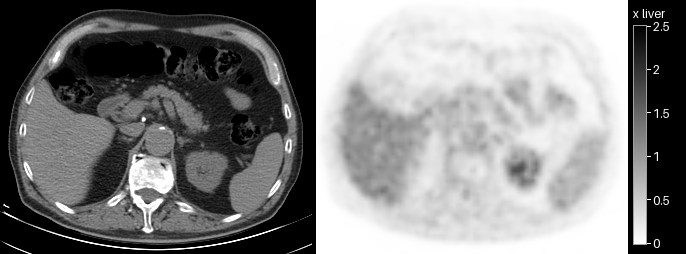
FDG PET/CT, axial slice; left: CT; right: PET, darker meaning more uptake.
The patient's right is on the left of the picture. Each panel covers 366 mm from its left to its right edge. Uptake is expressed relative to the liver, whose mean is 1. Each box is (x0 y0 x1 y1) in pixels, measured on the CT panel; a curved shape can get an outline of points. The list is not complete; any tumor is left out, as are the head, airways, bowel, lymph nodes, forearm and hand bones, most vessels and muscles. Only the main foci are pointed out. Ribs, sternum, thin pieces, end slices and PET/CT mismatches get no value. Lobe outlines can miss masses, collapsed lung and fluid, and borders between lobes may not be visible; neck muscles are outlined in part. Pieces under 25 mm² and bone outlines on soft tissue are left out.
Abdominal level.
Structures:
- Left adrenal gland: (177 136 190 147)
- Right adrenal gland: (120 136 132 142)
- Left kidney: (186 152 226 190); mean uptake 1.1 times the liver's
- Liver: (24 80 114 204); here 1.0 times the whole liver's mean
- Pancreas: outline 158,85 176,91 190,103 201,114 201,120 207,123 208,129 195,134 188,133 187,126 172,101 165,101 158,94 149,98 142,96 150,86; mean uptake 0.7 times the liver's
- Spleen: (229 132 282 211); mean uptake 0.7 times the liver's
- Aorta: (145 126 173 154); mean uptake 0.8 times the liver's
- Inferior vena cava: (120 122 144 137); mean uptake 0.7 times the liver's
- Portal and splenic vein: (123 102 143 116) and (164 102 175 117)
- Left deep back muscles: (153 210 210 231); mean uptake 0.3 times the liver's
- Right deep back muscles: (84 207 141 228); mean uptake 0.4 times the liver's
- Vertebra: (129 161 172 232)
- Right ribs: (26 88 33 103) and (20 123 25 135) and (24 162 31 179) and (108 193 124 205) and (55 203 73 213)
- Left ribs: (284 104 290 118) and (286 139 291 152) and (269 180 280 196) and (177 202 192 212) and (223 214 240 221)